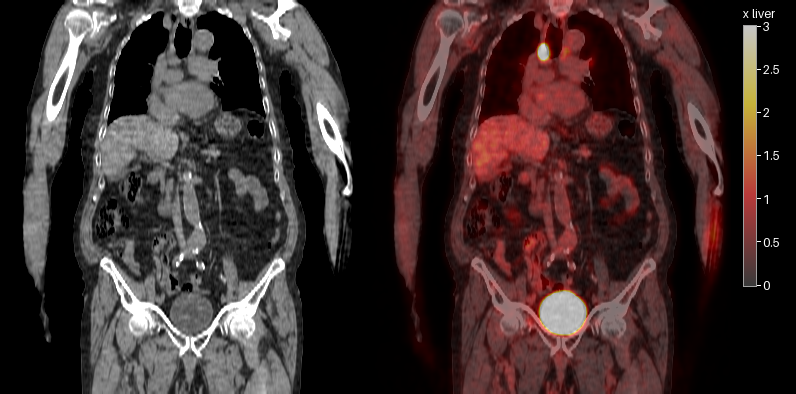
PET/CT with FDG, coronal reformat; CT on the left, PET fused with CT on the right.
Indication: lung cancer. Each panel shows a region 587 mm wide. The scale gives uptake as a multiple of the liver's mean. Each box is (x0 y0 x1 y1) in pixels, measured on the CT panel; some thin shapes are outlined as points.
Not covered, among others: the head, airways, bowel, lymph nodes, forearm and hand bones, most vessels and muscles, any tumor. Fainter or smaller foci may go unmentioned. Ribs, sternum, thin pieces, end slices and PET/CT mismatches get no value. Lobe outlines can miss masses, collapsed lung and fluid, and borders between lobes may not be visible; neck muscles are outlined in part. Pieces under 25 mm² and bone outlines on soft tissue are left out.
The plane lies in the middle of the trunk.
[{"structure": "bladder", "location": "(170 297 212 334)", "uptake": "peak above the display maximum of 3 x liver"}, {"structure": "gallbladder", "location": "(110 169 128 180)"}, {"structure": "liver", "location": "(102 116 178 177)", "uptake": "mean uptake on this slice 1.1 times the whole liver's mean"}, {"structure": "lower lobe of the left lung", "location": "(223 100 264 115)"}, {"structure": "middle lobe of the right lung", "location": "(108 78 149 121)", "uptake": "about 0.3 x liver"}, {"structure": "upper lobe of the left lung", "location": "(197 13 261 105)", "uptake": "about 0.2 x liver"}, {"structure": "upper lobe of the right lung", "location": "(115 13 167 90)", "uptake": "about 0.3 x liver"}, {"structure": "pancreas", "location": "(201 147 219 158) and (166 178 173 196)", "uptake": "about 0.8 x liver"}, {"structure": "stomach with its contents", "location": "(214 113 241 137)", "uptake": "about 0.6 x liver"}, {"structure": "left atrium", "location": "(166 81 211 115)", "uptake": "about 0.8 x liver"}, {"structure": "right atrium", "location": "(149 97 172 118)", "uptake": "about 0.7 x liver"}, {"structure": "aorta", "location": "(183 172 205 246) and (194 31 213 49)", "uptake": "about 0.7 x liver"}, {"structure": "left common iliac artery", "location": "(196 260 204 268) and (194 250 198 252)"}, {"structure": "left iliac artery", "location": "(220 275 225 284)"}, {"structure": "right iliac artery", "location": "(172 253 183 265) and (155 294 158 299)"}, {"structure": "left external iliac vein", "location": "(220 294 225 302)"}, {"structure": "right iliac vein", "location": "(157 294 163 302)"}, {"structure": "IVC", "location": "(172 200 184 243) and (158 109 176 140)", "uptake": "about 0.7 x liver"}, {"structure": "portal or splenic vein", "location": "(147 153 168 165) and (206 156 209 162)"}, {"structure": "pulmonary artery", "location": "(190 59 211 74) and (164 69 181 80)", "uptake": "about 0.6 x liver"}, {"structure": "left gluteus medius", "location": "(276 278 289 318)", "uptake": "about 0.3 x liver"}, {"structure": "left gluteus minimus", "location": "(264 278 278 321)", "uptake": "about 0.3 x liver"}, {"structure": "right gluteus minimus", "location": "(104 272 115 309)", "uptake": "about 0.3 x liver"}, {"structure": "left iliopsoas muscle", "location": "(224 260 269 302) and (246 331 261 365)", "uptake": "about 0.3 x liver"}, {"structure": "right iliopsoas muscle", "location": "(121 272 153 302) and (117 331 134 355)", "uptake": "about 0.4 x liver"}, {"structure": "left iliac bone, acetabulum and pubis", "location": "outline 274,260 282,260 283,268 277,274 273,274 268,281 263,296 258,300 255,312 252,315 250,312 245,312 244,315 237,315 234,321 228,325 225,334 222,334 219,327 215,327 211,331 209,340 200,350 200,355 196,355 191,346 191,338 195,338 196,335 201,335 202,331 206,331 215,321 223,306 229,306 230,303 239,303 240,300 244,300 260,284 270,266 273,265", "uptake": "about 0.3 x liver"}, {"structure": "right iliac bone, acetabulum and pubis", "location": "outline 104,256 111,260 115,271 118,272 126,287 129,288 139,303 151,303 152,306 157,306 157,309 161,310 170,324 177,331 180,331 181,335 185,335 188,338 187,349 181,355 179,347 174,343 167,330 164,330 163,327 160,330 154,330 153,327 149,327 137,315 133,315 132,312 125,309 111,272 106,271 100,265", "uptake": "about 0.5 x liver"}, {"structure": "right clavicle", "location": "(91 0 104 5)"}, {"structure": "left femur", "location": "(230 313 254 340)", "uptake": "about 0.2 x liver"}, {"structure": "right femur", "location": "(129 316 147 334)", "uptake": "about 0.3 x liver"}, {"structure": "left humerus", "location": "outline 317,103 321,103 324,106 336,125 347,168 345,168 342,159 327,146 319,124 and (343 188 350 193) and (347 172 349 183)", "uptake": "about 0.2 x liver"}, {"structure": "right humerus", "location": "outline 72,9 85,9 85,12 91,16 91,30 90,33 85,34 85,37 78,44 72,77 63,97 63,102 55,118 52,121 48,121 46,115 48,94 70,43 70,34 65,27 65,19 72,12", "uptake": "about 0.2 x liver"}, {"structure": "left scapula", "location": "outline 278,0 291,0 293,3 291,8 286,8 278,19 280,27 288,28 290,31 286,40 281,40 280,37 275,40 270,25 266,24 262,18 255,18 253,15 253,13 258,13 259,16 265,16 266,19 267,16 273,16 277,12", "uptake": "about 0.4 x liver"}, {"structure": "right scapula", "location": "(90 9 115 37) and (74 0 89 8)", "uptake": "about 0.3 x liver"}, {"structure": "vertebra", "location": "(173 0 200 12)", "uptake": "about 0.7 x liver"}, {"structure": "right ribs", "location": "(138 16 149 24) and (122 38 129 46) and (116 53 119 58) and (110 66 115 74) and (109 84 113 96) and (104 106 109 118) and (99 128 104 140) and (96 153 99 165)"}, {"structure": "left ribs", "location": "(219 9 231 18) and (244 28 250 40) and (254 47 258 55) and (256 63 261 71) and (259 78 263 87) and (263 97 268 112) and (270 122 274 133) and (274 150 279 162) and (275 172 278 180)"}]
Focal uptake in the chest, right of the midline, at (166 44 179 62): peak above the display maximum of 3 x liver.